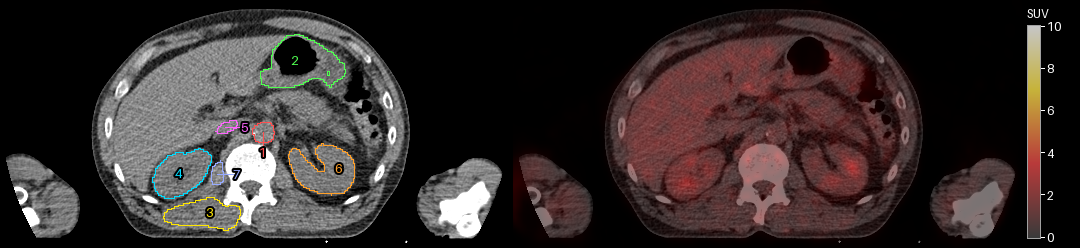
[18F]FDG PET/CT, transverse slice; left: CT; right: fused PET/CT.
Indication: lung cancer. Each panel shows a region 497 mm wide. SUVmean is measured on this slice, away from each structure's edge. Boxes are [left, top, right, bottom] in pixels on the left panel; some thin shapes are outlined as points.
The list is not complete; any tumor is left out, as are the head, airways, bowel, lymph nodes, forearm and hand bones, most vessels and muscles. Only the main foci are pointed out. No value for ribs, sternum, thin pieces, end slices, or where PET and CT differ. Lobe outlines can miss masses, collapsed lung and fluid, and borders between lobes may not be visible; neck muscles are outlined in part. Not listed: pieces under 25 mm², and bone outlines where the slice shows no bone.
The slice passes through the abdomen.
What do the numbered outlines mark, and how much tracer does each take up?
1: aorta, mean SUV 1.1
2: stomach with its contents, mean SUV 0.7
3: right paraspinal muscles, mean SUV 0.8
4: right kidney, mean SUV 1.8
5: IVC
6: left kidney, mean SUV 1.6
7: right psoas muscle
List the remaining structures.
Left adrenal: [288, 125, 300, 130]
Liver: [114, 35, 285, 190]; mean SUV 1.4
Pancreas: [268, 89, 328, 124]; mean SUV 1.2
Portal or splenic vein: [218, 106, 237, 116] and [295, 115, 305, 125]
Left paraspinal muscles: [255, 199, 336, 230]; mean SUV 0.8
Left psoas muscle: [277, 163, 291, 185]
Left humerus: [440, 183, 489, 224]; mean SUV 0.3
Vertebrae (parts of two levels): [224, 143, 276, 204] and [234, 194, 265, 222]; mean SUV 1.2
Right ribs: [115, 82, 126, 94] and [106, 117, 111, 136] and [115, 163, 123, 181] and [143, 196, 156, 202]
Left ribs: [383, 91, 391, 107] and [389, 126, 394, 142] and [375, 165, 384, 179] and [346, 196, 359, 202]